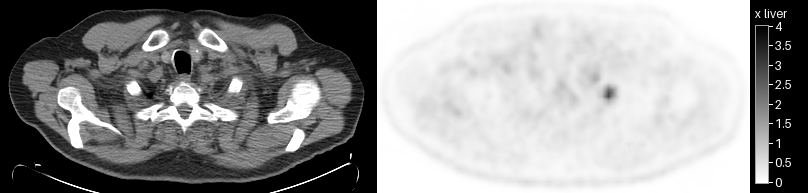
[18F]FDG PET/CT, transverse slice; left: CT; right: PET, darker meaning more uptake.
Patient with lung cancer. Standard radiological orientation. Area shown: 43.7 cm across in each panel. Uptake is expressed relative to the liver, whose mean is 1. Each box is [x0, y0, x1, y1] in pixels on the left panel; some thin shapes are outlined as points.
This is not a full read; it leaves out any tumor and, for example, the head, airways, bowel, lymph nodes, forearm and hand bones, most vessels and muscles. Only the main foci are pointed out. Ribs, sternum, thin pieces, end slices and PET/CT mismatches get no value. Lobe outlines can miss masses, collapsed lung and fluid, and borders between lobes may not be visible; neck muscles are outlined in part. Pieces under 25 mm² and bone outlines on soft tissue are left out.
The slice passes through the thoracic inlet.
Left thyroid lobe: [188, 45, 202, 62]. The right thyroid lobe is at [162, 49, 173, 61]. Left deep back muscles, [189, 122, 214, 149], mean uptake 0.3 times the liver's. Right deep back muscles, [155, 121, 178, 145], mean uptake 0.3 times the liver's. The left clavicle is at [199, 30, 227, 51], mean uptake 0.6 times the liver's. Right clavicle, [143, 31, 167, 51], mean uptake 0.6 times the liver's. Left humerus [289, 80, 320, 112]: mean uptake 0.1 times the liver's. The left scapula is at [268, 102, 309, 123] and [287, 129, 304, 150], mean uptake 0.4 times the liver's. The right scapula is at outline 67,87 75,88 82,104 102,123 108,125 89,121 81,123 80,147 71,143 68,134 72,114 58,103 60,90, mean uptake 0.6 times the liver's. The vertebrae (parts of two levels) are at [170, 83, 198, 103] and [152, 105, 215, 124], mean uptake 0.7 times the liver's. The right ribs are at [127, 81, 140, 95] and [137, 103, 163, 119]. The left ribs are at [228, 79, 241, 92] and [203, 103, 237, 120].
There is a focus of increased uptake in the lower neck, left of the midline, next to a left rib (peak uptake 2.9 times the liver's mean), at [226, 89, 237, 99].